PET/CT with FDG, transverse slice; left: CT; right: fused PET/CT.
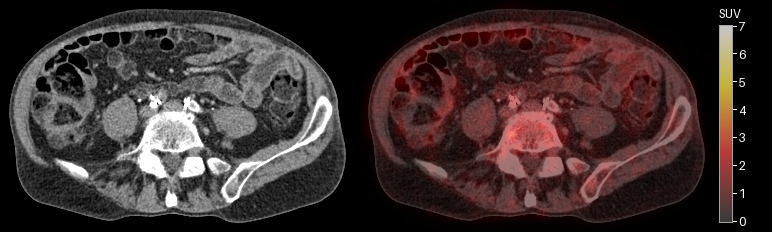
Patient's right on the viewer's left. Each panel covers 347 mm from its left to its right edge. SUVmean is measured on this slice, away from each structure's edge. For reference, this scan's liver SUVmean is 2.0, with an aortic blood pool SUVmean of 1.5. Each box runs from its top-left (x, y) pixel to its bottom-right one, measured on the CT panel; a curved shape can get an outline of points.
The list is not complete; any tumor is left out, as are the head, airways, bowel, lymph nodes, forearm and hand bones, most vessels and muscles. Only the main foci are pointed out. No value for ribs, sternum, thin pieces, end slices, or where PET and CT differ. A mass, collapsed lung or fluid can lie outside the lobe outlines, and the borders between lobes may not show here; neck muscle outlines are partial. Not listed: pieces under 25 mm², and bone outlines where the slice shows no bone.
Pelvis.
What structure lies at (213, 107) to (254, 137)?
Left psoas, SUVmean 0.8.
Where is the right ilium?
At (56, 159) to (87, 178).
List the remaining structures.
Right deep back muscles: (101, 172) to (164, 211); SUVmean 0.7
Sacrum: (207, 158) to (229, 174) and (193, 158) to (203, 167)
Left gluteus medius: outline (325, 132) (327, 141) (317, 158) (264, 184) (257, 191) (244, 191) (248, 179) (261, 168) (297, 152); SUVmean 0.7
Left deep back muscles: (181, 181) to (218, 211); SUVmean 0.6
Vertebra: (118, 113) to (201, 160) and (142, 156) to (164, 177) and (182, 164) to (201, 177); SUVmean 1.9
Right psoas: (104, 98) to (137, 138); SUVmean 1.0
Left ilium: outline (321, 95) (326, 96) (331, 104) (331, 115) (321, 134) (256, 167) (241, 185) (238, 197) (230, 203) (225, 201) (221, 190) (236, 168) (242, 162) (264, 161) (295, 144) (312, 120) (316, 101); SUVmean 1.1
Right common iliac vein: (139, 105) to (154, 117)
Left iliac artery: (184, 98) to (203, 112)
Left common iliac vein: (164, 101) to (189, 115)
Right iliac artery: (148, 90) to (166, 107)
Left iliacus: outline (308, 113) (309, 120) (303, 134) (297, 140) (266, 157) (250, 157) (261, 148) (294, 135)